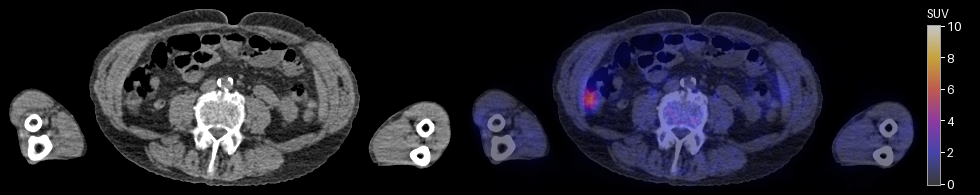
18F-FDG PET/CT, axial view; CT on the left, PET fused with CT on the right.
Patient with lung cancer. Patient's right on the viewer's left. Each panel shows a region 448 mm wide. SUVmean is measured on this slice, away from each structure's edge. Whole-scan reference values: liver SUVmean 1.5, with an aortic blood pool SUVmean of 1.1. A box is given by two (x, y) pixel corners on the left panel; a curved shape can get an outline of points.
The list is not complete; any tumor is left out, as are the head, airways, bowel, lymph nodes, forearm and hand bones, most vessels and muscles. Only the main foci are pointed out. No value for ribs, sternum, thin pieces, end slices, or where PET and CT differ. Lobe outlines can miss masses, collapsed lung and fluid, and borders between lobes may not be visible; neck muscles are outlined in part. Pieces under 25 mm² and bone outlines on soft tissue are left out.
The slice passes through the abdomen.
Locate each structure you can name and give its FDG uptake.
Anatomy and uptake:
Aorta: (222, 77)-(232, 87)
Inferior vena cava: (202, 79)-(216, 90)
Left deep back muscles: (219, 147)-(279, 179); SUVmean about 1.0
Right deep back muscles: (149, 140)-(207, 175); SUVmean about 0.8
Left psoas: (246, 97)-(268, 132); SUVmean about 1.2
Right psoas: (169, 93)-(195, 125); SUVmean about 1.2
Vertebrae (parts of two levels): (189, 93)-(244, 172) and (203, 139)-(210, 147) and (222, 142)-(228, 152); SUVmean about 1.9
There is increased uptake outside the named organs at (121, 91)-(132, 106) (peak SUV 5.7 in this picture).